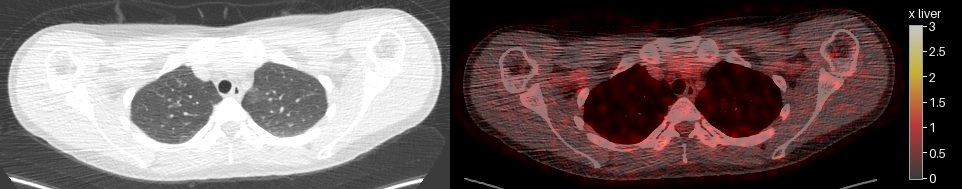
18F-FDG PET/CT, axial slice (lung window); CT on the left, PET fused with CT on the right.
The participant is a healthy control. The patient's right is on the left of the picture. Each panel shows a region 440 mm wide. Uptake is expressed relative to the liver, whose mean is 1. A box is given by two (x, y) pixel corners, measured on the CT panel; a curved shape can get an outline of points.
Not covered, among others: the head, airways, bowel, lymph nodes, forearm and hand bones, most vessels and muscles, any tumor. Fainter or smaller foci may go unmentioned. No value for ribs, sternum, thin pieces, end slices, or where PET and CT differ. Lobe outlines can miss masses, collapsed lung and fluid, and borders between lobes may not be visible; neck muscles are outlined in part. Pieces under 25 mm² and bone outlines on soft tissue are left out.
The slice passes through the chest.
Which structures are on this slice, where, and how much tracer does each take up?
Left upper lobe (242, 63)-(325, 136): mean uptake 0.3 times the liver's. The right upper lobe is at (131, 66)-(221, 142), mean uptake 0.3 times the liver's. Left deep back muscles, (235, 143)-(264, 162), mean uptake 0.4 times the liver's. The right deep back muscles are at (196, 143)-(226, 163), mean uptake 0.4 times the liver's. The left clavicle is at (241, 39)-(266, 61), mean uptake 0.4 times the liver's. Right clavicle (183, 43)-(208, 63): mean uptake 0.4 times the liver's. Left humerus (366, 29)-(405, 77): mean uptake 0.4 times the liver's. Right humerus (45, 47)-(84, 92): mean uptake 0.3 times the liver's. Left scapula, outline (368, 68) (389, 78) (388, 84) (375, 95) (363, 115) (333, 146) (329, 155) (320, 157) (323, 147) (341, 135) (359, 114), mean uptake 0.5 times the liver's. Right scapula, outline (82, 83) (99, 128) (112, 143) (140, 159) (144, 166) (115, 147) (88, 117) (68, 103) (66, 94), mean uptake 0.5 times the liver's. Sternum: (201, 36)-(247, 54). The vertebrae (parts of two levels) are at (213, 98)-(246, 122) and (201, 123)-(224, 149) and (235, 123)-(261, 146), mean uptake 0.8 times the liver's. Right ribs: (156, 60)-(177, 75) and (124, 89)-(134, 105) and (121, 117)-(127, 128) and (173, 118)-(213, 149) and (133, 133)-(163, 149). Left ribs: (273, 52)-(295, 66) and (319, 75)-(331, 89) and (327, 104)-(335, 119) and outline (248, 119) (277, 138) (300, 137) (316, 129) (318, 134) (300, 145) (265, 143) (248, 126).